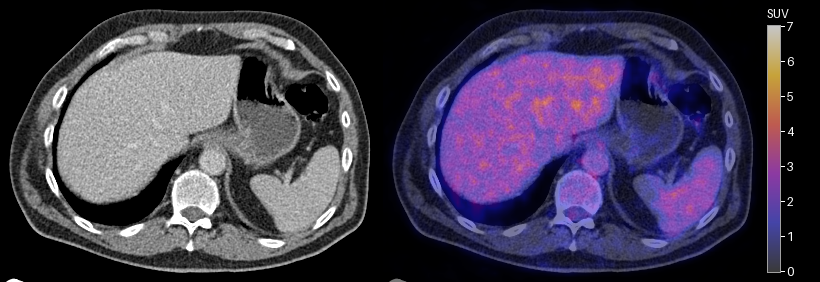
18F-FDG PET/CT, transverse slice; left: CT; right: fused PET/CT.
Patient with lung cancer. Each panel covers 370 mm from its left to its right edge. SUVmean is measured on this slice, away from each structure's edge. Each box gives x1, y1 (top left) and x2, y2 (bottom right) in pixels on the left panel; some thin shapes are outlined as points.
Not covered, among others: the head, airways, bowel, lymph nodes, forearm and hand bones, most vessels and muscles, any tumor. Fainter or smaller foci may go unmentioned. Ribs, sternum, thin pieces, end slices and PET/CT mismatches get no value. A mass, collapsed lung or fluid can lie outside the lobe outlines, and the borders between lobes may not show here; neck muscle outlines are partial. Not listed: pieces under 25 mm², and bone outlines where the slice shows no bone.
Lower chest and upper abdomen.
Structures:
Liver: x1=57 y1=52 x2=241 y2=201; SUVmean about 2.6
Right lower lobe: outline 180,156 152,211 126,225 105,225 80,215 63,195 54,175 55,170 59,181 77,198 93,204 110,204 138,195 165,164; SUVmean about 0.6, well below the liver
Right middle lobe: x1=88 y1=56 x2=112 y2=74
Spleen: x1=250 y1=145 x2=338 y2=232; SUVmean about 2.2, below the liver
Stomach: x1=213 y1=55 x2=300 y2=166; SUVmean about 0.8, well below the liver
Aorta: x1=199 y1=149 x2=226 y2=174; SUVmean about 2.0, below the liver
Inferior vena cava: x1=154 y1=135 x2=173 y2=152; SUVmean about 2.1, below the liver
Portal and splenic vein: x1=285 y1=173 x2=290 y2=181
Left deep back muscles: x1=196 y1=230 x2=259 y2=257; SUVmean about 0.8
Right deep back muscles: x1=122 y1=227 x2=186 y2=251; SUVmean about 0.8
Vertebrae (parts of two levels): x1=167 y1=170 x2=218 y2=232 and x1=187 y1=241 x2=192 y2=251; SUVmean about 2.0
Right ribs: x1=100 y1=47 x2=110 y2=54 and x1=53 y1=87 x2=66 y2=108 and x1=45 y1=125 x2=52 y2=144 and x1=47 y1=170 x2=58 y2=195 and x1=76 y1=218 x2=99 y2=232 and x1=122 y1=224 x2=143 y2=235
Left ribs: x1=327 y1=72 x2=338 y2=91 and x1=342 y1=112 x2=349 y2=126 and x1=342 y1=149 x2=350 y2=171 and x1=313 y1=209 x2=333 y2=229 and x1=259 y1=239 x2=283 y2=246